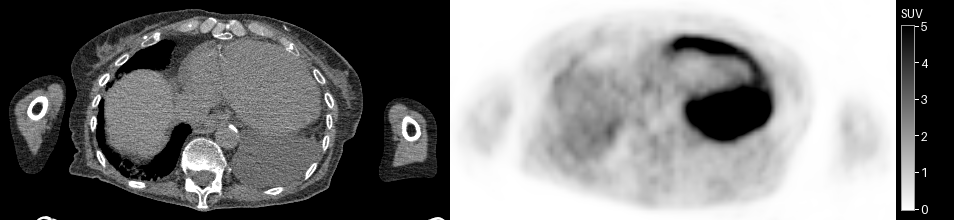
[18F]FDG PET/CT, axial view; CT on the left, PET in inverted gray scale on the right.
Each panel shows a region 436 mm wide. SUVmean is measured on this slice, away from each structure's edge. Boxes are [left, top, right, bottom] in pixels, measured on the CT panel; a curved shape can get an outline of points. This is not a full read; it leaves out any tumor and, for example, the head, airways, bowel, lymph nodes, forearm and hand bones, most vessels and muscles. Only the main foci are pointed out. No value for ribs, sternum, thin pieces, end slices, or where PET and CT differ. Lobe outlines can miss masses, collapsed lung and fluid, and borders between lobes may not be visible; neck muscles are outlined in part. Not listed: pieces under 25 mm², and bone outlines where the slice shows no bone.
Thoracic level.
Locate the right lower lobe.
At [151, 131, 182, 174].
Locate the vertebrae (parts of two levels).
At [182, 138, 226, 191] and [185, 180, 192, 188] and [187, 186, 218, 208].
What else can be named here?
Left humerus: [402, 116, 420, 140]; SUVmean 0.6
Left ribs: [288, 44, 298, 55] and [315, 70, 324, 83] and [325, 93, 332, 108] and [327, 115, 331, 128] and [322, 136, 327, 149] and [305, 164, 315, 179] and [264, 187, 281, 194]
Right ventricle: [213, 36, 294, 103]; SUVmean 2.8
Right ribs: [141, 37, 153, 46] and [114, 55, 127, 65] and [99, 73, 109, 85] and [93, 95, 100, 106] and [91, 116, 95, 129] and [98, 152, 104, 166] and [130, 181, 144, 186]
Left deep back muscles: [210, 187, 252, 205]
Right middle lobe: [136, 40, 174, 65]
Right humerus: [27, 96, 47, 120]; SUVmean 0.6
Inferior vena cava: [171, 95, 207, 122]; SUVmean 1.7
Right atrium: [181, 49, 220, 106]; SUVmean 1.9
Left ventricle: [252, 70, 313, 121]; above SUV 5, the top of the scale
Myocardium: outline 296,63 307,68 311,80 318,86 322,103 318,117 309,124 291,129 269,129 242,121 234,103 268,68 278,73 268,80 264,93 251,107 255,118 260,122 299,122 313,114 314,86 301,69 291,69; SUVmean 4.7
Sternum: [214, 25, 231, 38]
Right deep back muscles: [158, 184, 195, 202]
Aorta: [215, 126, 238, 148]; SUVmean 1.7
There is a focus of increased uptake in the chest, left of the midline (peak SUV 3.6 in this picture), at [250, 138, 269, 143]. Focal uptake in the chest, right of the midline, at [152, 118, 169, 141]: peak SUV 3.4 in this picture.